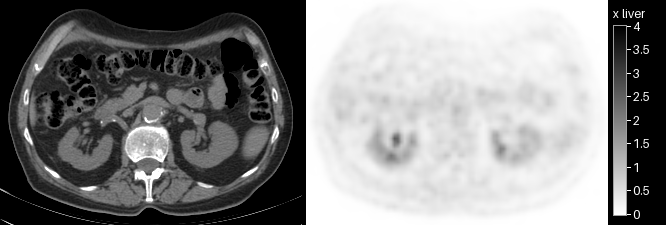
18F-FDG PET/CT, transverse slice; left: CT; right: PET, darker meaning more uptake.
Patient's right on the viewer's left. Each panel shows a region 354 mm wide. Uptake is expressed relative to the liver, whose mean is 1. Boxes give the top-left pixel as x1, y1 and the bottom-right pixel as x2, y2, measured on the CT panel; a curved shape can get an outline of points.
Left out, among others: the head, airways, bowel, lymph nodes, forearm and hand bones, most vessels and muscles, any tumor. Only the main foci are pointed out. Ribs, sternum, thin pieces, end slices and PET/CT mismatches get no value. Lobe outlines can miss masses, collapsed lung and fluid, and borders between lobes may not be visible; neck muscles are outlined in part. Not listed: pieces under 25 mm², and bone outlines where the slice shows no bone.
Abdomen.
Structures:
Left kidney: x1=180 y1=121 x2=237 y2=167; mean uptake 1.0 times the liver's
Right kidney: x1=58 y1=127 x2=112 y2=170; mean uptake 1.2 times the liver's
Liver: x1=29 y1=98 x2=37 y2=126
Pancreas: x1=111 y1=85 x2=142 y2=108; mean uptake 0.7 times the liver's
Spleen: x1=243 y1=127 x2=269 y2=158; mean uptake 0.7 times the liver's
Aorta: x1=143 y1=104 x2=162 y2=121; mean uptake 0.8 times the liver's
Inferior vena cava: x1=122 y1=108 x2=132 y2=116
Left deep back muscles: x1=154 y1=177 x2=206 y2=203; mean uptake 0.4 times the liver's
Right deep back muscles: x1=95 y1=181 x2=143 y2=204; mean uptake 0.5 times the liver's
Right psoas: x1=122 y1=155 x2=127 y2=165
Vertebra: x1=127 y1=127 x2=167 y2=161 and outline 156,169 162,169 162,171 158,177 151,181 151,200 148,201 146,200 146,183 137,176 137,173 143,172 149,176
Right ribs: x1=35 y1=65 x2=39 y2=71 and x1=24 y1=90 x2=28 y2=104 and x1=24 y1=128 x2=31 y2=144 and x1=45 y1=167 x2=58 y2=177 and x1=81 y1=187 x2=95 y2=190
Left ribs: x1=261 y1=62 x2=269 y2=72 and x1=272 y1=89 x2=277 y2=101 and x1=272 y1=127 x2=278 y2=141 and x1=243 y1=167 x2=257 y2=176 and x1=198 y1=183 x2=212 y2=187
On PET there is increased uptake at x1=87 y1=135 x2=92 y2=143, in or next to the right kidney (peak uptake 2.5 times the liver's mean).